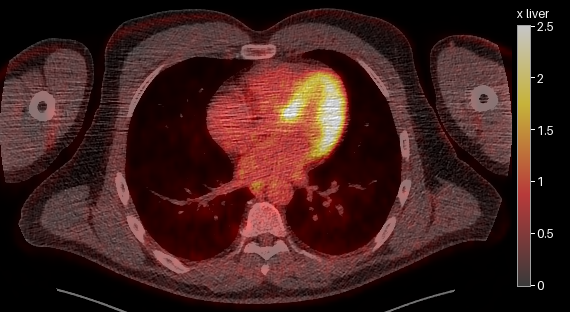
18F-FDG PET/CT, transverse slice; fused image.
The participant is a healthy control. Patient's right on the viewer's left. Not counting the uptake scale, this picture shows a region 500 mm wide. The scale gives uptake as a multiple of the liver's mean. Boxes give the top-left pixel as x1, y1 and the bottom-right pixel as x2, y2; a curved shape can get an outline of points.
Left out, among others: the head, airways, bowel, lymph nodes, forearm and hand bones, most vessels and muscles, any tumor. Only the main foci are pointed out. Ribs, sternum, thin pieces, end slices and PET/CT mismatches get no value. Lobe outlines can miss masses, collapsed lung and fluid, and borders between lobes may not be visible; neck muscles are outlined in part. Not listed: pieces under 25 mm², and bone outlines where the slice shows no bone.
Chest.
[{"structure": "left lower lobe", "location": "x1=287 y1=152 x2=400 y2=254", "uptake": "mean uptake 0.3 times the liver's"}, {"structure": "right lower lobe", "location": "x1=127 y1=161 x2=252 y2=260", "uptake": "mean uptake 0.3 times the liver's"}, {"structure": "right middle lobe", "location": "x1=127 y1=58 x2=249 y2=168", "uptake": "mean uptake 0.2 times the liver's"}, {"structure": "left upper lobe", "location": "x1=302 y1=50 x2=400 y2=168", "uptake": "mean uptake 0.2 times the liver's"}, {"structure": "myocardium", "location": "outline 320,65 339,74 347,90 348,107 336,143 323,152 312,153 309,148 329,132 337,112 337,94 331,82 323,76 314,76 296,107 286,110 275,105 304,71", "uptake": "mean uptake 1.8 times the liver's"}, {"structure": "left atrium", "location": "x1=240 y1=131 x2=308 y2=181", "uptake": "mean uptake 0.9 times the liver's"}, {"structure": "right atrium", "location": "x1=208 y1=93 x2=256 y2=152", "uptake": "mean uptake 0.8 times the liver's"}, {"structure": "left ventricle", "location": "x1=271 y1=77 x2=336 y2=147", "uptake": "mean uptake 1.6 times the liver's"}, {"structure": "right ventricle", "location": "x1=243 y1=61 x2=308 y2=107", "uptake": "mean uptake 0.8 times the liver's"}, {"structure": "aorta", "location": "x1=267 y1=181 x2=294 y2=205", "uptake": "mean uptake 0.9 times the liver's"}, {"structure": "left deep back muscles", "location": "x1=272 y1=254 x2=320 y2=280", "uptake": "mean uptake 0.4 times the liver's"}, {"structure": "right deep back muscles", "location": "x1=215 y1=254 x2=260 y2=281", "uptake": "mean uptake 0.4 times the liver's"}, {"structure": "left humerus", "location": "x1=470 y1=85 x2=497 y2=111", "uptake": "mean uptake 0.2 times the liver's"}, {"structure": "right humerus", "location": "x1=29 y1=91 x2=55 y2=120", "uptake": "mean uptake 0.2 times the liver's"}, {"structure": "sternum", "location": "x1=241 y1=44 x2=275 y2=58"}, {"structure": "vertebrae (parts of two levels)", "location": "x1=244 y1=202 x2=283 y2=237 and x1=244 y1=244 x2=288 y2=258 and x1=261 y1=264 x2=268 y2=273", "uptake": "mean uptake 0.6 times the liver's"}, {"structure": "right ribs", "location": "x1=127 y1=68 x2=159 y2=116 and x1=117 y1=176 x2=128 y2=204 and x1=127 y1=218 x2=143 y2=243 and x1=240 y1=230 x2=245 y2=246 and x1=157 y1=253 x2=188 y2=272"}, {"structure": "left ribs", "location": "x1=361 y1=64 x2=388 y2=96 and x1=400 y1=133 x2=408 y2=160 and x1=398 y1=181 x2=410 y2=206 and x1=372 y1=219 x2=394 y2=250 and x1=301 y1=252 x2=315 y2=258"}]